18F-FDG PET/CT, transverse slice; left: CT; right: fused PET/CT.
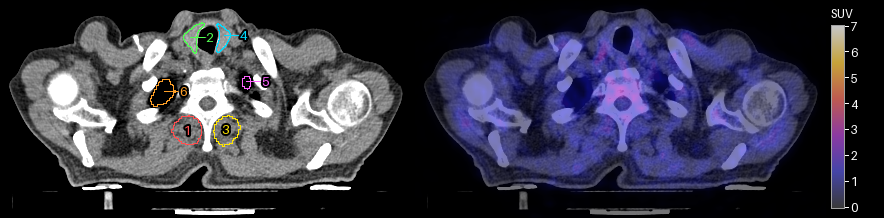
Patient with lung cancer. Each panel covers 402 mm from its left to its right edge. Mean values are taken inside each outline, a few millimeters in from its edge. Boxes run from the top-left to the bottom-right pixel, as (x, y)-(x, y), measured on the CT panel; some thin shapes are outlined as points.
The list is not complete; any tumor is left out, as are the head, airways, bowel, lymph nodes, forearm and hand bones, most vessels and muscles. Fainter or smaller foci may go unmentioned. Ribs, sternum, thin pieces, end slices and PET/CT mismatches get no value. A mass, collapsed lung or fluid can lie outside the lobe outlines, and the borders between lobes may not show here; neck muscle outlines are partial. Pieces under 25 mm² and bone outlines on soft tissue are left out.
The slice passes through the thoracic inlet.
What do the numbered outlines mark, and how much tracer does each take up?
1: right deep back muscles, SUVmean about 1.4
2: right thyroid lobe, SUVmean about 1.3
3: left deep back muscles, SUVmean about 1.2
4: left thyroid lobe
5: left upper lobe
6: right upper lobe
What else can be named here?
Left clavicle: (252, 36)-(276, 79); SUVmean about 1.1
Right clavicle: (143, 39)-(166, 72); SUVmean about 1.1
Left humerus: (326, 81)-(370, 128); SUVmean about 0.5
Right humerus: (47, 73)-(80, 106); SUVmean about 1.0
Left scapula: (291, 92)-(346, 132) and (308, 142)-(330, 168); SUVmean about 1.3
Right scapula: outline (79, 97) (89, 107) (105, 111) (114, 121) (109, 132) (100, 126) (85, 131) (85, 144) (93, 162) (90, 166) (83, 163) (74, 142) (77, 125) (59, 118) (53, 110) (55, 106) (67, 107); SUVmean about 1.1
Vertebrae (parts of two levels): (190, 69)-(223, 80) and outline (218, 82) (233, 109) (212, 122) (210, 149) (205, 151) (204, 124) (200, 118) (190, 112) (181, 112) (181, 109) (190, 98) (193, 85); SUVmean about 2.0
Right ribs: (142, 78)-(157, 91) and (180, 85)-(188, 94) and (138, 109)-(157, 121)
Left ribs: (253, 76)-(266, 89) and (226, 84)-(231, 90) and (251, 101)-(270, 115)